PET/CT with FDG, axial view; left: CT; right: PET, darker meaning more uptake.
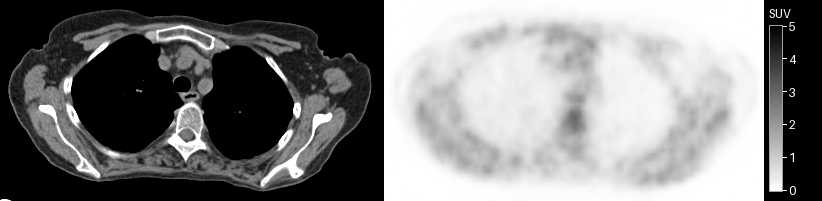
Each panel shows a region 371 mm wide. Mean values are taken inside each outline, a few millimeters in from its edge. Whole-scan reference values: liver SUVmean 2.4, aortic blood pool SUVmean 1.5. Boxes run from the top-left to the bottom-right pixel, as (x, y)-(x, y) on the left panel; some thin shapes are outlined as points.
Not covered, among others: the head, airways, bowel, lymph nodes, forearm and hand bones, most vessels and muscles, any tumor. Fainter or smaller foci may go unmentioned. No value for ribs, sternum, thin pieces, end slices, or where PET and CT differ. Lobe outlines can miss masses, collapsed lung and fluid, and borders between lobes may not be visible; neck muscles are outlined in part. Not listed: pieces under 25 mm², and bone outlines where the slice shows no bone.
Thoracic level.
Structures:
Left upper lobe: (203, 48)-(292, 158); SUVmean about 0.3, well below the liver
Right upper lobe: (72, 36)-(181, 151); SUVmean about 0.4, well below the liver
Left deep back muscles: (189, 153)-(216, 171); SUVmean about 1.1
Right deep back muscles: (148, 149)-(181, 168); SUVmean about 1.1
Left scapula: outline (319, 113) (330, 113) (331, 117) (316, 127) (311, 140) (298, 156) (296, 164) (302, 172) (293, 177) (284, 168) (262, 184) (261, 181) (274, 167) (284, 163) (306, 144) (311, 136) (313, 117)
Right scapula: outline (41, 105) (50, 105) (54, 109) (63, 137) (98, 172) (98, 175) (78, 169) (80, 161) (78, 154) (62, 139) (53, 117) (40, 110)
Sternum: (156, 25)-(214, 48)
Vertebra: (163, 104)-(209, 159); SUVmean about 2.3
Right ribs: (88, 44)-(107, 61) and (65, 78)-(71, 92) and (68, 105)-(79, 127)
Left ribs: (266, 58)-(287, 81) and (294, 104)-(299, 117) and (277, 130)-(292, 149)